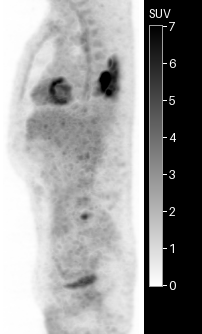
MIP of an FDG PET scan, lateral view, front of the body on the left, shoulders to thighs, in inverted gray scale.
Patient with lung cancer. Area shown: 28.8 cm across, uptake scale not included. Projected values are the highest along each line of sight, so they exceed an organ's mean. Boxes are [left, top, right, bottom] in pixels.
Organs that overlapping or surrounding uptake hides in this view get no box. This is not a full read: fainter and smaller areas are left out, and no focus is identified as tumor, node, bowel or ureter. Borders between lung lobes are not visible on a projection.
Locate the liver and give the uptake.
At [21, 107, 105, 162]; around SUV 2.9 as projected.
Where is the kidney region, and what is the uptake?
At [67, 137, 102, 169]; SUV up to 4.2 here.
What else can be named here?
Heart: [27, 68, 89, 116]; peak above the display maximum of SUV 7
Bladder: [58, 272, 96, 292]; SUV up to 5.3 here
Increased uptake at the level of the chest covers [92, 56, 119, 100] (peak above the display maximum of SUV 7). There is a focus of increased uptake at the level of the pelvis (SUV up to 5.5 here), at [80, 213, 87, 220].